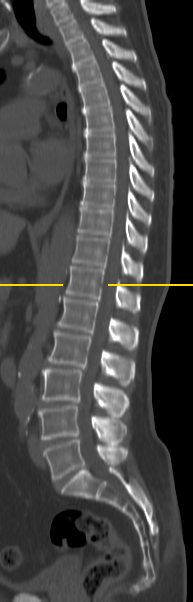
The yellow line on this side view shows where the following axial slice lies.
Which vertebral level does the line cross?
Level: T12.
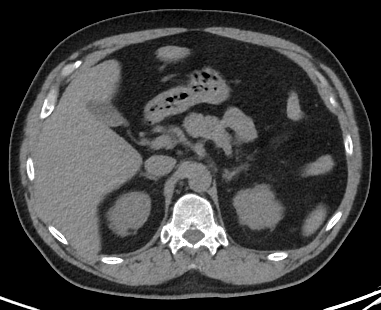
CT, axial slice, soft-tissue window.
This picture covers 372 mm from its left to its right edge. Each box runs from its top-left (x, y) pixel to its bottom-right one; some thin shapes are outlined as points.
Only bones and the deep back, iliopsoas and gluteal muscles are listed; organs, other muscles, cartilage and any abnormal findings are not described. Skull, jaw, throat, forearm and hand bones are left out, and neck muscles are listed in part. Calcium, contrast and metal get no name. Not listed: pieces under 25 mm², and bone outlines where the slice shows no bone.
The T12 vertebra is at (169, 195) to (217, 254). Left 9th rib: (346, 136) to (352, 154). Left 10th rib at (327, 213) to (340, 229). Left 11th rib at (268, 253) to (285, 260). Left 12th rib: (216, 227) to (227, 244). The right 8th rib is at (40, 102) to (52, 117). The right 9th rib is at (27, 159) to (33, 179). Right 10th rib at (49, 227) to (66, 243). Right 11th rib at (102, 257) to (121, 263). The right 12th rib is at (161, 226) to (170, 242). Left deep back muscles: (198, 250) to (273, 281). Right deep back muscles at (108, 250) to (187, 282).